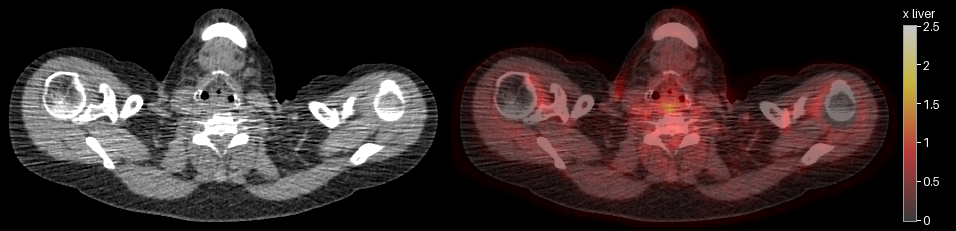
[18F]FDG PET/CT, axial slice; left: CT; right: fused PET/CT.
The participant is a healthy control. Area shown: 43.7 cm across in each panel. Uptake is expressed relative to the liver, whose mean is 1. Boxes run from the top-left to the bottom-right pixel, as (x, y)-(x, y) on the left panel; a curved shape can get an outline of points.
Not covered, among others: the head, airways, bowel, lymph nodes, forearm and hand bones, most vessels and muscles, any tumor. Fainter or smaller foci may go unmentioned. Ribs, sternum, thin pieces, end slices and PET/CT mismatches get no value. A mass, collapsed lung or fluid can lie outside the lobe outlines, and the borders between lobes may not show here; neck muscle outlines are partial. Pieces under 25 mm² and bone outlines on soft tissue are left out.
Level of the lower cervical spine.
The left deep back muscles (part) are at (229, 148)-(252, 176), mean uptake 0.4 times the liver's. The right deep back muscles (part) are at (187, 148)-(214, 174), mean uptake 0.4 times the liver's. Left clavicle, (309, 101)-(338, 127), mean uptake 0.4 times the liver's. Right clavicle, (119, 95)-(142, 118), mean uptake 0.3 times the liver's. The left humerus is at (373, 79)-(404, 122), mean uptake 0.1 times the liver's. The right humerus is at (43, 71)-(86, 118), mean uptake 0.1 times the liver's. Left scapula, (350, 143)-(383, 163) and (338, 95)-(355, 126), mean uptake 0.4 times the liver's. Right scapula, (73, 84)-(118, 123) and outline (88, 137) (93, 137) (98, 141) (112, 162) (113, 168) (107, 167) (102, 158) (86, 143) (85, 140), mean uptake 0.4 times the liver's. Cervical vertebrae (parts of two levels) (197, 117)-(245, 134) and (232, 134)-(248, 140) and (193, 135)-(208, 140) and (195, 140)-(214, 148) and (229, 140)-(246, 147): mean uptake 0.8 times the liver's.